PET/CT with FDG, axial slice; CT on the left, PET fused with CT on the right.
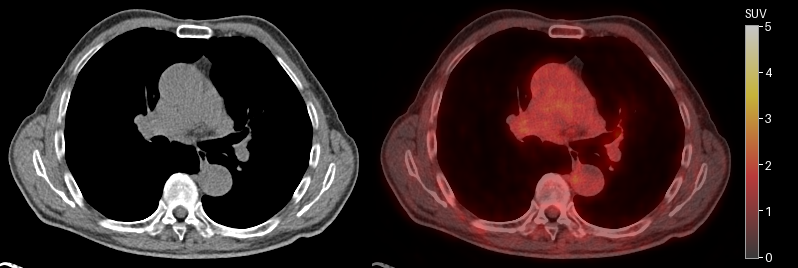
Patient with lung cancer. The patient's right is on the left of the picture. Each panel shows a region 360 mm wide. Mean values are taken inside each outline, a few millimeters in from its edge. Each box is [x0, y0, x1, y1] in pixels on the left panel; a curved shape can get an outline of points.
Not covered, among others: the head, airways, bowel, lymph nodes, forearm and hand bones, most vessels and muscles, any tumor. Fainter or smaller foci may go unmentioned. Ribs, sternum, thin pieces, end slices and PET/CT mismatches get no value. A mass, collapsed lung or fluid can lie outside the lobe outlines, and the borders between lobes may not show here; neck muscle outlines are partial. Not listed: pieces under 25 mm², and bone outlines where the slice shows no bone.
The slice passes through the chest.
| Structure | Location | Uptake |
|---|---|---|
| left lower lobe | [202, 131, 311, 227] | SUVmean 0.4 |
| right lower lobe | [65, 139, 198, 221] | SUVmean 0.4 |
| left upper lobe | [204, 37, 311, 144] and [242, 128, 247, 135] | SUVmean 0.4 |
| right upper lobe | [65, 28, 203, 146] | SUVmean 0.3 |
| aorta | [159, 64, 200, 101] and [198, 164, 232, 196] | SUVmean 1.6 |
| pulmonary artery | [151, 88, 223, 133] and [238, 144, 249, 159] | SUVmean 1.7 |
| left deep back muscles | [185, 230, 217, 247] | SUVmean 1.0 |
| right deep back muscles | [151, 228, 175, 244] | SUVmean 1.0 |
| left scapula | outline 331,164 334,165 335,169 331,183 306,210 298,215 303,207 319,194 | - |
| right scapula | outline 35,151 38,152 50,183 63,192 73,202 73,206 66,202 37,173 33,162 | - |
| sternum | [176, 25, 211, 37] | - |
| vertebrae (parts of two levels) | [164, 174, 190, 193] and [184, 193, 209, 236] and [162, 204, 177, 223] and [173, 225, 186, 238] and [150, 225, 161, 233] | - |
| right ribs | [74, 47, 100, 72] and [59, 91, 69, 119] and [56, 133, 64, 159] and [65, 174, 83, 206] and outline 161,201 164,204 162,215 141,232 113,229 102,224 105,221 141,221 154,213 | - |
| left ribs | [279, 59, 301, 87] and [307, 104, 317, 127] and [310, 145, 318, 167] and [293, 177, 309, 203] and outline 198,204 213,222 228,228 244,230 267,221 277,223 261,235 224,235 215,232 198,216 | - |